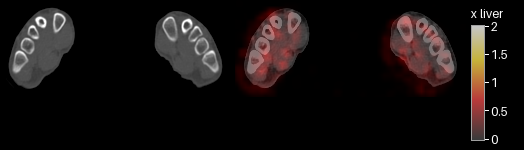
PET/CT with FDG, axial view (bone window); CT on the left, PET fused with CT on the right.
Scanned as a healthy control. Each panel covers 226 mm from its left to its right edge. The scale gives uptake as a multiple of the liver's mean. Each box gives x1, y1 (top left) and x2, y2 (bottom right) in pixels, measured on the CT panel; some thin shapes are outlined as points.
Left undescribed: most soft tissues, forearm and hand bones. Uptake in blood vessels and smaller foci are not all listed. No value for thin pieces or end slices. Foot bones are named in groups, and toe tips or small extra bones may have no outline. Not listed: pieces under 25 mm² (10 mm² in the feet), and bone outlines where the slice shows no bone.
Ankle or foot level.
The left metatarsal bones are at outline 168,16 178,23 189,18 200,28 215,53 218,66 215,72 203,63 185,35 180,34 174,42 169,41 162,27, mean uptake 0.2 times the liver's. Right metatarsal bones x1=13 y1=16 x2=47 y2=73 and x1=51 y1=12 x2=65 y2=33: mean uptake 0.2 times the liver's.